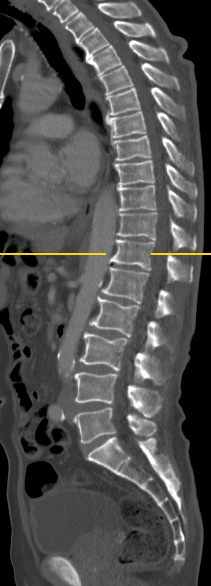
Sagittal CT along the spine; the yellow line, broken over the vertebra, marks the level of the next picture.
The line runs through the body of T12.
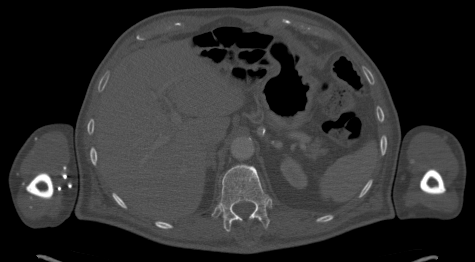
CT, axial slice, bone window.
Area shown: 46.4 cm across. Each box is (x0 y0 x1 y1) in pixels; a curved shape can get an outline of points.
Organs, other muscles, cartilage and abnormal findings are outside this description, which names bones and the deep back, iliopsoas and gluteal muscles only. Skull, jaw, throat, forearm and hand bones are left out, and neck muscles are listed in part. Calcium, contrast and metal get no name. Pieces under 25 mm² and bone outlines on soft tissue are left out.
[{"structure": "T12 vertebra", "location": "(220 164 269 231)"}, {"structure": "left 7th rib", "location": "(362 67 373 83)"}, {"structure": "left 8th rib", "location": "(377 106 382 122)"}, {"structure": "left 9th rib", "location": "(380 137 386 156)"}, {"structure": "left 10th rib", "location": "(359 180 372 197)"}, {"structure": "left 11th rib", "location": "(316 215 332 220)"}, {"structure": "right 7th rib", "location": "(99 72 108 91)"}, {"structure": "right 8th rib", "location": "(88 120 93 134)"}, {"structure": "right 9th rib", "location": "(91 147 96 165)"}, {"structure": "right 10th rib", "location": "(113 194 127 208)"}, {"structure": "right 11th rib", "location": "(156 221 172 228)"}, {"structure": "right 12th rib", "location": "(212 206 221 216)"}, {"structure": "left humerus", "location": "(420 169 445 195)"}, {"structure": "right humerus", "location": "(26 172 53 199)"}, {"structure": "left deep back muscles", "location": "(254 214 312 240)"}, {"structure": "right deep back muscles", "location": "(185 221 242 242)"}]